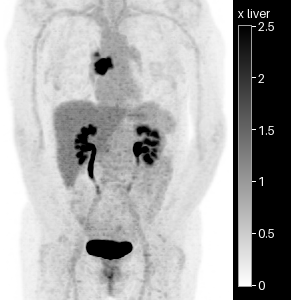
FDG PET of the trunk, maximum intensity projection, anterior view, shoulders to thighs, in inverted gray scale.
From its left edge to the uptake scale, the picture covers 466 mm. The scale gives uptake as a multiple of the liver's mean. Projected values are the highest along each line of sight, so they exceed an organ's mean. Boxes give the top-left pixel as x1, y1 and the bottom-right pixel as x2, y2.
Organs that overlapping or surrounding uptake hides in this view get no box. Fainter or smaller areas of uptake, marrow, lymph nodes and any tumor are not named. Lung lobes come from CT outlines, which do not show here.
The heart is at x1=93 y1=64 x2=146 y2=106, peak uptake 1.1 times the liver's mean. Liver, x1=53 y1=97 x2=134 y2=190, projected value about 1.1 x the liver's mean. The spleen is at x1=145 y1=104 x2=175 y2=136, projected value about 0.7 x the liver's mean. The left kidney is at x1=130 y1=117 x2=166 y2=173, peak above 2.5 times the liver's mean, the top of the scale. Right kidney x1=68 y1=118 x2=101 y2=171: peak above 2.5 times the liver's mean, the top of the scale. The urinary bladder is at x1=85 y1=239 x2=133 y2=262, peak above 2.5 times the liver's mean, the top of the scale.
There is a focus of increased uptake in the chest, right of the midline (peak above 2.5 times the liver's mean, the top of the scale), at x1=93 y1=55 x2=114 y2=76.